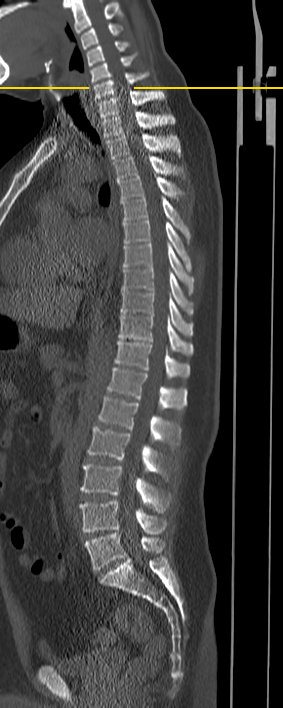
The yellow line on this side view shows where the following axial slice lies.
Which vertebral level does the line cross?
Level: C6.
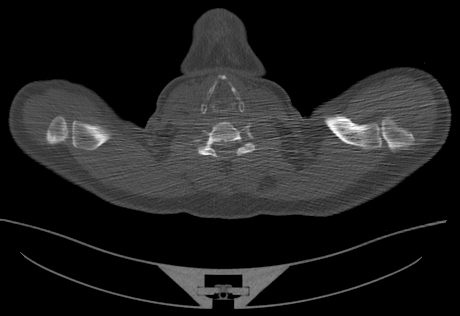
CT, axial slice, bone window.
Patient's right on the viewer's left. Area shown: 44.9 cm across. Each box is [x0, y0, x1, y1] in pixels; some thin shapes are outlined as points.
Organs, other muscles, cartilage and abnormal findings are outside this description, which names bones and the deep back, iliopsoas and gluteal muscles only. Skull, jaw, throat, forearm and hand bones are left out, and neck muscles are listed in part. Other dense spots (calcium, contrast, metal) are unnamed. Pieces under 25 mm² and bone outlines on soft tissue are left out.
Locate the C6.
Outline 224,121 238,131 249,126 250,136 242,131 240,139 234,142 211,142 209,147 214,149 215,156 199,153 199,149 208,145 210,137 202,131 210,132 216,124 and [236, 148, 254, 154].
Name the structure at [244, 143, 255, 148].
Part of C7.
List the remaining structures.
Left clavicle: [323, 115, 382, 148]
Right clavicle: [71, 121, 112, 149]
Left scapula: [380, 115, 412, 151]
Left paraspinal muscles (part): [233, 158, 263, 188]
Right paraspinal muscles (part): [187, 158, 218, 185]
Right scapula: [46, 117, 70, 145]